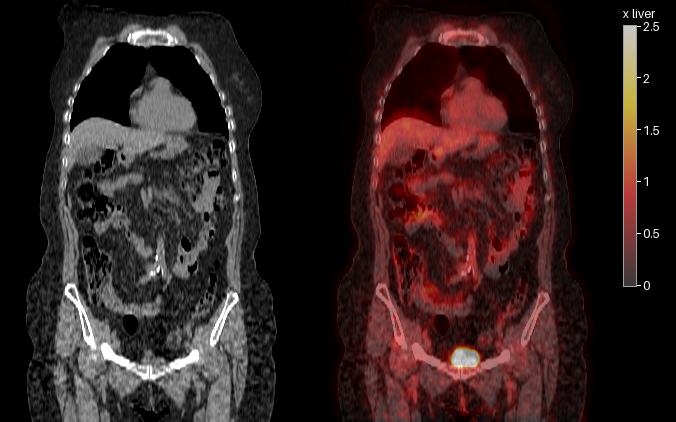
PET/CT with FDG, coronal view; left: CT; right: fused PET/CT.
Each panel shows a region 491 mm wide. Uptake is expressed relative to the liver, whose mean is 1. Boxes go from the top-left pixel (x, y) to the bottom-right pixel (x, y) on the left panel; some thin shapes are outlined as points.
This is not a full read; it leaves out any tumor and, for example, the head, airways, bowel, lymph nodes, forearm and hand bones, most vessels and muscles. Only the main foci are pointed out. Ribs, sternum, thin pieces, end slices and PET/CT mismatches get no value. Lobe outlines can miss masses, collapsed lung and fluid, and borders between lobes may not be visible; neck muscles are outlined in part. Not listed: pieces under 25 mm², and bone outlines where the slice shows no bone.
The plane lies in the front part of the trunk.
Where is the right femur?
At (91, 356) to (95, 358).
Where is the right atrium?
At (130, 88) to (137, 99) and (130, 106) to (136, 115).
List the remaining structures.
Left ilium: outline (231, 291) (232, 294) (236, 294) (236, 302) (228, 309) (219, 337) (216, 343) (211, 346) (212, 331) (221, 318) (228, 294); mean uptake 0.5 times the liver's
Right external iliac or femoral vein: (113, 338) to (118, 349)
Right upper lobe: (85, 44) to (146, 87); mean uptake 0.2 times the liver's
Right ventricle: (135, 78) to (172, 130); mean uptake 0.7 times the liver's
Left external iliac or femoral vein: (185, 341) to (190, 352)
Liver: (68, 119) to (170, 168) and (68, 197) to (71, 205); mean uptake on this slice 0.9 times the whole liver's mean
Aorta: (155, 234) to (164, 262)
Gallbladder: (75, 144) to (102, 165); mean uptake 0.5 times the liver's
Right external iliac artery: (111, 331) to (115, 337)
Right iliac artery: (139, 263) to (159, 283)
Pancreas: (152, 153) to (165, 155)
Left gluteus medius: (232, 306) to (244, 346); mean uptake 0.3 times the liver's
Right middle lobe: (70, 81) to (133, 127); mean uptake 0.3 times the liver's
Right ribs: (104, 47) to (108, 55) and (87, 69) to (90, 74) and (75, 84) to (79, 90) and (69, 97) to (72, 105) and (65, 113) to (70, 121) and (64, 134) to (69, 143) and (63, 156) to (66, 165) and (62, 181) to (65, 187)
Right iliopsoas: (84, 306) to (110, 343) and (81, 363) to (99, 377); mean uptake 0.5 times the liver's
Myocardium: outline (168, 97) (185, 97) (186, 100) (190, 100) (196, 116) (195, 124) (190, 130) (182, 130) (180, 133) (179, 130) (170, 130) (164, 124) (161, 109) (164, 100) (167, 100)
Left ventricle: (169, 100) to (191, 127); mean uptake 0.6 times the liver's
Left upper lobe: (150, 47) to (225, 130); mean uptake 0.2 times the liver's
Stomach: (166, 138) to (187, 155) and (118, 153) to (133, 165); mean uptake 0.5 times the liver's
Right gluteus medius: (55, 306) to (72, 349); mean uptake 0.4 times the liver's
Urinary bladder: (141, 350) to (164, 365); peak above 2.5 times the liver's mean, the top of the scale
Right gluteus minimus: (70, 303) to (80, 346); mean uptake 0.4 times the liver's
Right ilium: outline (67, 284) (74, 284) (76, 288) (80, 305) (83, 306) (83, 312) (91, 328) (94, 346) (90, 346) (84, 340) (78, 306) (65, 293); mean uptake 0.6 times the liver's
Left external iliac artery: (187, 325) to (191, 340)
Right acetabulum and pubic bone: outline (102, 344) (107, 344) (115, 356) (123, 356) (124, 359) (128, 359) (128, 362) (134, 363) (135, 366) (146, 366) (148, 377) (141, 377) (132, 368) (126, 368) (125, 365) (120, 365) (119, 362) (113, 362) (112, 358) (104, 358) (101, 349); mean uptake 0.7 times the liver's
Left common iliac artery: (162, 266) to (165, 277)
Sternum: (133, 28) to (170, 46)
Left acetabulum and pubic bone: outline (193, 350) (197, 350) (198, 353) (196, 362) (188, 362) (187, 365) (180, 365) (179, 368) (171, 368) (170, 371) (165, 371) (164, 374) (155, 377) (154, 380) (149, 377) (150, 366) (152, 369) (155, 366) (169, 366) (170, 363) (175, 363) (176, 359) (186, 359)
Left iliopsoas: outline (221, 303) (223, 303) (223, 308) (220, 318) (211, 328) (207, 344) (209, 358) (212, 363) (213, 359) (215, 359) (216, 363) (220, 363) (220, 371) (217, 377) (212, 377) (209, 380) (208, 377) (205, 377) (199, 353) (192, 346) (192, 338) (196, 328) (206, 325) (215, 315); mean uptake 0.4 times the liver's
Left lower lobe: (215, 125) to (227, 137)
Left gluteus minimus: (221, 313) to (233, 349); mean uptake 0.3 times the liver's
Left ribs: (196, 56) to (198, 62) and (210, 75) to (214, 83) and (219, 94) to (223, 99) and (225, 109) to (229, 115) and (228, 122) to (233, 130) and (229, 141) to (233, 152) and (232, 172) to (236, 180) and (237, 194) to (239, 199)